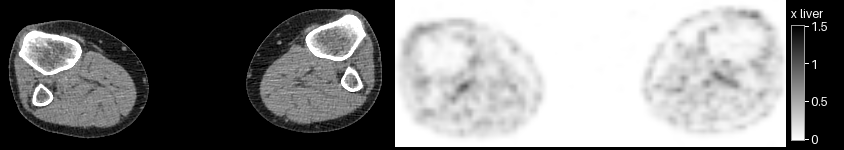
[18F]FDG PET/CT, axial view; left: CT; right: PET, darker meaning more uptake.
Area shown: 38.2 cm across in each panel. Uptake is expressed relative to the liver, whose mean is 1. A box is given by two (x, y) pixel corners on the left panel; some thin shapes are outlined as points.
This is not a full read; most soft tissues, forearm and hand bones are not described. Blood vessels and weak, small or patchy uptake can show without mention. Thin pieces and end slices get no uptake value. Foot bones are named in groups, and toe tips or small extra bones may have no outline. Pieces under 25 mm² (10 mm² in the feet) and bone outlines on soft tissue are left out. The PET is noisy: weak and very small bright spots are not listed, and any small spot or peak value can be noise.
The slice passes through the lower legs.
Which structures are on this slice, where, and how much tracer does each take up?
| Structure | Location | Uptake |
|---|---|---|
| left fibula | (341, 67)-(362, 91) | mean uptake 0.1 times the liver's |
| right fibula | (32, 84)-(52, 106) | mean uptake 0.1 times the liver's |
| left tibia | (306, 14)-(365, 61) | mean uptake 0.1 times the liver's |
| right tibia | (19, 31)-(81, 75) | mean uptake 0.1 times the liver's |